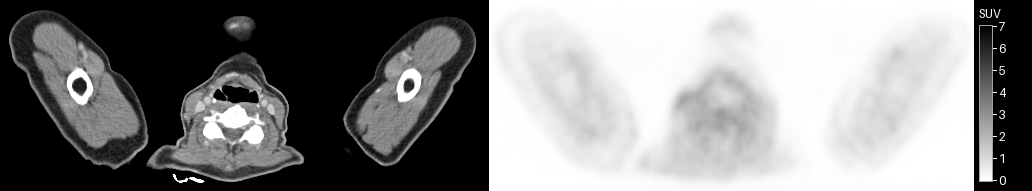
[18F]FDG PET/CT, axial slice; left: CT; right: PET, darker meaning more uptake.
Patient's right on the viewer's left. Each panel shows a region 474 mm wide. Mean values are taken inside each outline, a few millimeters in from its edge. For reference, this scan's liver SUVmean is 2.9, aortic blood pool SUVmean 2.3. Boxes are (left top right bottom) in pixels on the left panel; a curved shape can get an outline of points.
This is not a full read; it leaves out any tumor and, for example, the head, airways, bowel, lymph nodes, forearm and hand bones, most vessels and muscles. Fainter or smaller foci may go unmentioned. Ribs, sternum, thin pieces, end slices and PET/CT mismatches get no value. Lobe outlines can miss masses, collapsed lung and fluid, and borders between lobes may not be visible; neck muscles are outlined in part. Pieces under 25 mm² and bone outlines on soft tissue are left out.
Middle of the neck.
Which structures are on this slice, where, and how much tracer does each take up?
Anatomy and uptake:
- Left deep back muscles (part): (238 149 253 162)
- Right deep back muscles (part): (206 149 219 159)
- Left humerus: (396 68 420 102); SUVmean 0.7
- Right humerus: (67 68 92 105); SUVmean 0.7
- Cervical vertebrae (parts of two levels): (205 106 262 126) and (205 123 222 136) and (243 126 261 136) and (205 129 221 137) and (242 134 262 140); SUVmean 2.5